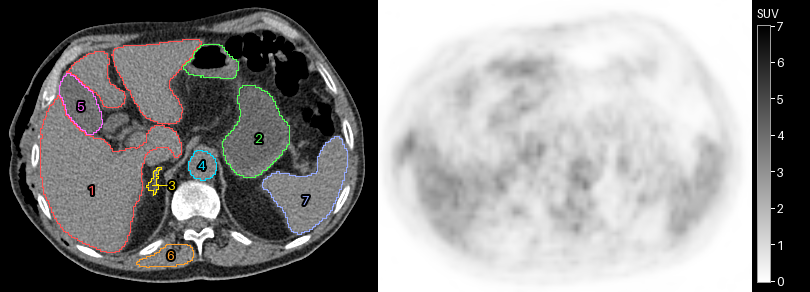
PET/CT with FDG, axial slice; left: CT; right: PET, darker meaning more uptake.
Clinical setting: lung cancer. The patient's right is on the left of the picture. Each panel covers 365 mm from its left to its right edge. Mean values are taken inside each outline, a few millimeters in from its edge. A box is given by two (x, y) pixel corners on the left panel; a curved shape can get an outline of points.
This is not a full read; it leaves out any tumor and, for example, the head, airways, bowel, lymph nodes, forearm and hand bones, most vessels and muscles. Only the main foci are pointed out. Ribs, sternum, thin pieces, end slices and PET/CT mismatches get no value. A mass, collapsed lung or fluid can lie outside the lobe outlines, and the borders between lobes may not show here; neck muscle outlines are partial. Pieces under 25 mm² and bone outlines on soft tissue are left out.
Abdomen.
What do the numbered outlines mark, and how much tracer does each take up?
1: liver, SUVmean 1.7
2: stomach, SUVmean 0.9
3: right adrenal gland
4: aorta, SUVmean 2.3
5: gallbladder, SUVmean 1.3
6: right deep back muscles, SUVmean 0.8
7: spleen, SUVmean 1.9
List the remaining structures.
Inferior vena cava: (145, 148)-(172, 164); SUVmean 2.4
Portal and splenic vein: (128, 131)-(145, 146) and (297, 164)-(307, 172)
Left deep back muscles: (205, 239)-(270, 264); SUVmean 0.8
Vertebra: (171, 187)-(219, 218) and outline (205, 228) (212, 230) (213, 237) (206, 237) (201, 242) (201, 254) (199, 254) (196, 242) (183, 236) (188, 230) (199, 233); SUVmean 1.5
Right ribs: (43, 93)-(53, 103) and (33, 144)-(38, 164) and (39, 195)-(47, 214) and (140, 241)-(160, 254) and (77, 245)-(99, 255)
Left ribs: (317, 64)-(335, 90) and (343, 119)-(352, 147) and (334, 185)-(349, 212) and (232, 232)-(250, 243) and (287, 235)-(310, 247)